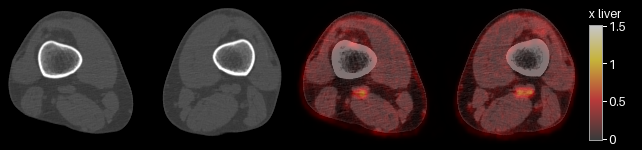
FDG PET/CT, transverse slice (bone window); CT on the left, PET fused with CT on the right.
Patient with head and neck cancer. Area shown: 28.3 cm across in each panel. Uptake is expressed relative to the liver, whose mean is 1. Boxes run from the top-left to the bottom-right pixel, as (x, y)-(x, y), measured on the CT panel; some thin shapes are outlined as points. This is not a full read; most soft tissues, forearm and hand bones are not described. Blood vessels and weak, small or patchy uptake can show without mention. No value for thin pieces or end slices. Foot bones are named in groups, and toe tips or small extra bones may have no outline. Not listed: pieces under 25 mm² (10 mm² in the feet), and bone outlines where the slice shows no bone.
The slice passes through the thighs.
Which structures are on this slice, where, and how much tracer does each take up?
Anatomy and uptake:
Left femur: (212, 39)-(255, 76); mean uptake 0.1 times the liver's
Right femur: (37, 40)-(82, 78); mean uptake 0.1 times the liver's